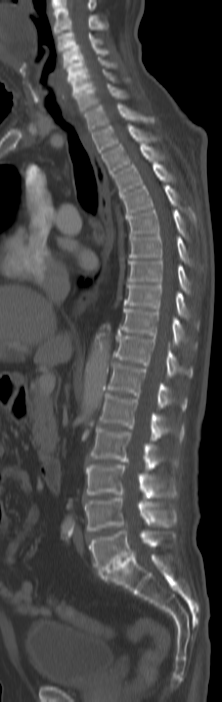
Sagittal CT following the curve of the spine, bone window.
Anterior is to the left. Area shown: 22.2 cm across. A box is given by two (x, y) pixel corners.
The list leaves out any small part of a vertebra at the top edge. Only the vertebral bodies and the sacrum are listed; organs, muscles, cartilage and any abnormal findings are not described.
C2: (54, 3)-(71, 32) (body and dens). The C3 vertebra is at (57, 33)-(74, 49). The C4 vertebra is at (63, 47)-(80, 62). C5: (66, 63)-(85, 77). C6: (72, 75)-(90, 90). The C7 vertebra is at (76, 90)-(95, 108). The T1 vertebra is at (86, 108)-(106, 126). T2 at (93, 129)-(114, 149). The T3 vertebra is at (104, 148)-(127, 169). T4: (114, 168)-(140, 190). T5 at (123, 189)-(151, 212). The T6 vertebra is at (129, 213)-(158, 233). T7: (131, 237)-(161, 257). T8: (131, 261)-(162, 281). T9 at (128, 285)-(159, 307). T10 at (124, 310)-(158, 334). T11 at (116, 336)-(154, 363). The T12 vertebra is at (110, 366)-(145, 392). L1 at (102, 396)-(136, 425). L2 at (93, 429)-(128, 458). The L3 vertebra is at (86, 465)-(122, 494). L4 at (85, 498)-(122, 530). The L5 vertebra is at (91, 531)-(129, 566). Sacrum and coccyx at (102, 552)-(198, 683).